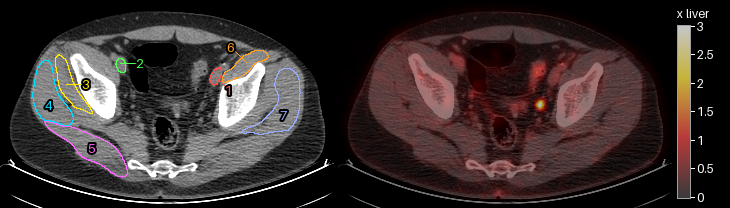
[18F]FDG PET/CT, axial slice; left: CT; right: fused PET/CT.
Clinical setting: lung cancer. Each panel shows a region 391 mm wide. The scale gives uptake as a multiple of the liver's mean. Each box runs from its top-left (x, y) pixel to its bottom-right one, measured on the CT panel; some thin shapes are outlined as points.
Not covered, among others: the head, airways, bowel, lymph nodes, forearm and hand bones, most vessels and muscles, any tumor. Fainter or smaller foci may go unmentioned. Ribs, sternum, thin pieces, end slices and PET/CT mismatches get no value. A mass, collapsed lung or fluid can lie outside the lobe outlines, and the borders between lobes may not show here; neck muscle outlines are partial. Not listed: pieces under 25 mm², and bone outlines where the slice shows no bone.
Pelvis.
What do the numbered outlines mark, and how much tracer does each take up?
1: left external iliac vein
2: right external iliac vein
3: right gluteus minimus, about 0.3 x liver
4: right gluteus medius, about 0.3 x liver
5: right gluteus maximus, about 0.2 x liver
6: left iliopsoas muscle, about 0.2 x liver
7: left gluteus medius, about 0.2 x liver
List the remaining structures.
Left external iliac artery: (220, 63) to (227, 70)
Right external iliac artery: (111, 54) to (117, 60)
Left gluteus maximus: (195, 131) to (287, 181); about 0.2 x liver
Left gluteus minimus: outline (271, 67) (278, 69) (273, 82) (273, 97) (259, 117) (245, 124) (244, 121) (254, 108); about 0.2 x liver
Right iliopsoas muscle: (72, 44) to (116, 81); about 0.3 x liver
Left iliac bone: (219, 63) to (264, 126); about 0.4 x liver
Right iliac bone: (70, 54) to (115, 118); about 0.5 x liver
Sacrum: (128, 160) to (196, 177); about 0.4 x liver
There is also increased uptake at (198, 101) to (204, 107) (peak above the display maximum of 3 x liver), outside the named organs.